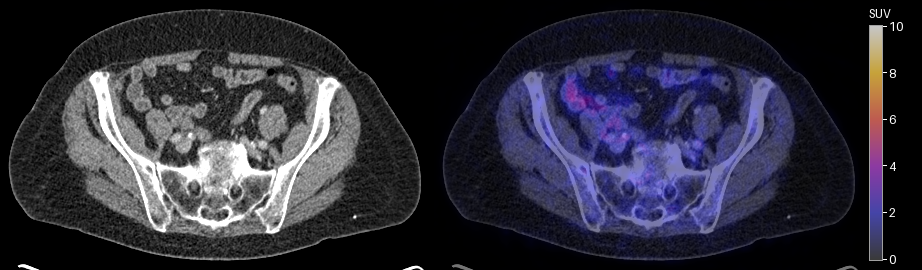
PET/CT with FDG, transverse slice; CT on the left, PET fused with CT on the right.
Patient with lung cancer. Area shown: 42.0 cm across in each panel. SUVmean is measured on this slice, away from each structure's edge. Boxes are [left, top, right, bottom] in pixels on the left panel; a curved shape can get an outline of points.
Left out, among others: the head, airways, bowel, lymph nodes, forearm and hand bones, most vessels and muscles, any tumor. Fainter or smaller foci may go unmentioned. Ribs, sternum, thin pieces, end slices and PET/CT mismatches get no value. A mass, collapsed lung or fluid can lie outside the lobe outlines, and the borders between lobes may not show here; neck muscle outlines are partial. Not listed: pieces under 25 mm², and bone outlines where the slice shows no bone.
The slice passes through the pelvis.
[{"structure": "left iliac artery", "location": "[258, 140, 268, 148]"}, {"structure": "right iliac artery", "location": "[170, 134, 180, 142]"}, {"structure": "left iliac vein", "location": "[241, 137, 262, 157]"}, {"structure": "right iliac vein", "location": "[175, 138, 189, 153]"}, {"structure": "left deep back muscles", "location": "[226, 225, 256, 234]"}, {"structure": "right deep back muscles", "location": "[177, 220, 206, 234]", "uptake": "SUVmean about 0.8"}, {"structure": "left gluteus maximus", "location": "[289, 183, 342, 222]", "uptake": "SUVmean about 0.6"}, {"structure": "right gluteus maximus", "location": "[83, 175, 143, 222]", "uptake": "SUVmean about 0.6"}, {"structure": "left gluteus medius", "location": "outline 343,101 350,101 359,123 353,156 313,194 302,201 292,202 292,191 304,165 337,133", "uptake": "SUVmean about 0.8"}, {"structure": "right gluteus medius", "location": "outline 73,101 77,101 92,136 131,171 139,194 130,193 102,171 84,167 70,157 64,123", "uptake": "SUVmean about 0.9"}, {"structure": "right gluteus minimus", "location": "outline 87,88 94,94 97,116 108,144 98,137 90,124 86,107", "uptake": "SUVmean about 0.9"}, {"structure": "left iliacus", "location": "outline 315,88 319,91 319,107 313,130 293,156 281,159 284,140 303,117 309,95", "uptake": "SUVmean about 1.1"}, {"structure": "left psoas", "location": "[258, 106, 285, 139]", "uptake": "SUVmean about 1.1"}, {"structure": "right iliacus", "location": "outline 113,101 119,103 143,132 156,152 154,156 146,156 130,147 113,116", "uptake": "SUVmean about 1.0"}, {"structure": "right psoas", "location": "[146, 111, 173, 142]", "uptake": "SUVmean about 1.5"}, {"structure": "left ilium", "location": "outline 329,77 337,81 337,87 328,105 328,130 294,175 279,230 267,233 257,211 265,208 269,201 278,168 293,160 311,136 320,107 320,83", "uptake": "SUVmean about 1.4"}, {"structure": "right ilium", "location": "outline 95,72 108,75 106,85 112,116 123,139 133,151 154,163 162,201 169,211 165,231 155,230 149,221 135,172 101,125 97,92 89,79", "uptake": "SUVmean about 1.6"}, {"structure": "sacrum", "location": "[157, 148, 274, 228]", "uptake": "SUVmean about 1.4"}]